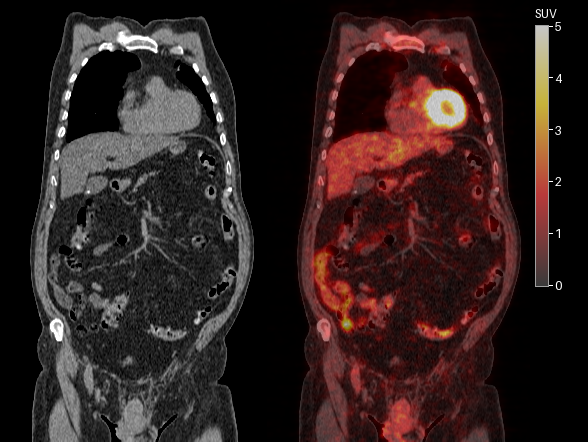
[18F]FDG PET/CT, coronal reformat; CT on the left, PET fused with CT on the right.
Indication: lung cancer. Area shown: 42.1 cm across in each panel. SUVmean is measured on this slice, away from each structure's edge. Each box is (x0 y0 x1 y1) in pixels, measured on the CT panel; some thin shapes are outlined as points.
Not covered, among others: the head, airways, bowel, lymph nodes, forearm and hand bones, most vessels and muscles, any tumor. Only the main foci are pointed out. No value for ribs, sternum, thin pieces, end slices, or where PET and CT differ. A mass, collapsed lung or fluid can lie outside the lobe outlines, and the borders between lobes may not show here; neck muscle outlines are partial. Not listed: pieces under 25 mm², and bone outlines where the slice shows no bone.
The plane lies in the front part of the trunk.
Gallbladder (87 176 106 192): SUVmean 0.7. Liver, (59 133 176 199), SUVmean 1.9. Right middle lobe (66 92 121 139): SUVmean 0.3. Left upper lobe outline 176,62 178,62 179,66 184,64 187,67 191,67 194,74 199,77 206,95 211,99 214,123 207,115 206,109 198,96 185,83 179,80 176,74 179,66 175,65: SUVmean 0.5. The right upper lobe is at (73 51 138 95), SUVmean 0.3. The pancreas is at outline 153,170 156,172 155,175 151,175 150,177 148,175 145,178 145,181 136,187 134,192 130,192 137,178 141,176 143,172 152,172. Stomach, (169 139 185 153), SUVmean 1.6. Myocardium (160 90 200 130): above SUV 5, the top of the scale. The right atrium is at (117 94 140 134), SUVmean 1.2. Left ventricle (170 96 195 124): SUVmean 4.7. Right ventricle, (139 79 174 136), SUVmean 1.9. The right external iliac or femoral artery is at (84 363 92 389). Portal and splenic vein at (111 154 116 156). Right iliopsoas (61 343 78 377): SUVmean 0.8. Right ilium, (49 318 62 340), SUVmean 1.2. Sternum at (121 32 156 51). Right ribs at (98 43 108 50) and (81 58 86 65) and (70 73 75 81) and (65 92 70 98) and (62 110 66 119) and (59 127 64 136) and (55 150 58 158) and (51 176 55 184). Left ribs: (180 47 182 53) and (193 64 197 72) and (202 77 208 83) and (211 94 215 102) and (216 112 221 121) and (220 133 225 143) and (226 161 230 173) and (228 187 230 190).
Further areas of uptake in the abdomen or pelvis: (76 322 81 327); peak SUV 4.8 in this picture.